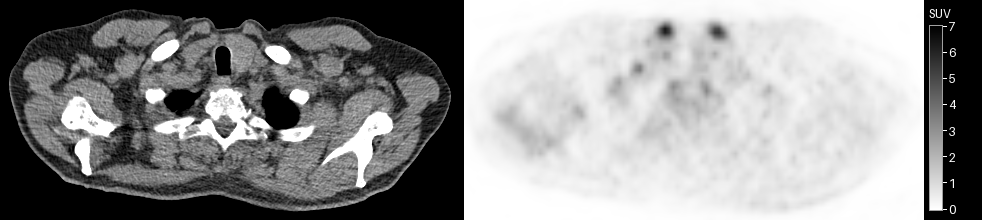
FDG PET/CT, axial view; CT on the left, PET in inverted gray scale on the right.
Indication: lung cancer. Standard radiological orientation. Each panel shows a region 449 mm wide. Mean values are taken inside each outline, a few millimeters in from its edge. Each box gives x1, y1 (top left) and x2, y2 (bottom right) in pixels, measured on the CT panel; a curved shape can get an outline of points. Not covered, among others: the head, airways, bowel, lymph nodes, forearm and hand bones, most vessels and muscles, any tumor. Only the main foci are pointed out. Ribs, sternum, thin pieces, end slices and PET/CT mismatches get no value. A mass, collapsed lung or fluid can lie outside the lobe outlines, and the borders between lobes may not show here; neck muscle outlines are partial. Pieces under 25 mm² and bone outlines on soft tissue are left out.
Level of the thoracic inlet.
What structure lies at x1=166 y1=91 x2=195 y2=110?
Right upper lobe.
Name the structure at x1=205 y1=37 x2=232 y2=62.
Right thyroid lobe.
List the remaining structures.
Vertebrae (parts of two levels): x1=206 y1=90 x2=245 y2=119 and outline 206,119 224,139 240,120 257,133 261,131 266,138 238,138 224,147 209,132 180,137 185,128 199,125; SUVmean about 1.8
Left clavicle: x1=265 y1=46 x2=291 y2=64; SUVmean about 0.8
Right clavicle: x1=151 y1=40 x2=178 y2=61; SUVmean about 0.8
Right scapula: x1=62 y1=97 x2=114 y2=174; SUVmean about 1.1
Left scapula: outline 377,110 386,112 392,127 371,140 371,158 363,171 364,184 358,186 358,162 353,153 326,160 368,115; SUVmean about 0.7
Right ribs: x1=147 y1=90 x2=165 y2=102 and x1=156 y1=117 x2=194 y2=132
Left thyroid lobe: x1=233 y1=37 x2=251 y2=73; SUVmean about 1.6
Left deep back muscles: x1=229 y1=142 x2=268 y2=172; SUVmean about 0.7
Left ribs: x1=290 y1=91 x2=308 y2=104 and x1=247 y1=111 x2=269 y2=129 and x1=279 y1=127 x2=312 y2=141
Left upper lobe: x1=264 y1=93 x2=295 y2=127
Right deep back muscles: x1=181 y1=137 x2=217 y2=166; SUVmean about 0.9
Focal uptake in the lower neck or upper chest, right of the midline, next to the right thyroid lobe, at x1=192 y1=23 x2=209 y2=39: peak SUV 6.3 in this picture. Focal uptake in the lower neck or upper chest, left of the midline, at x1=245 y1=25 x2=261 y2=39: peak SUV 5.4 in this picture. There is a focus of increased uptake in the lower neck or upper chest, right of the midline (peak SUV 3.6 in this picture), at x1=171 y1=65 x2=177 y2=72.